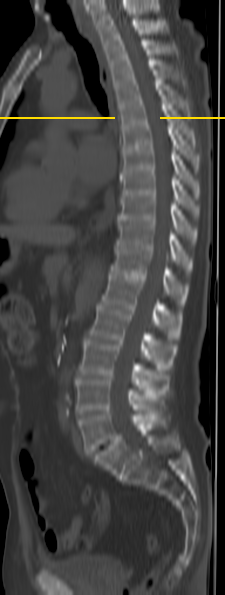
Sagittal CT along the spine; the yellow line, broken over the vertebra, marks the level of the next picture.
The line runs through the body of T6.
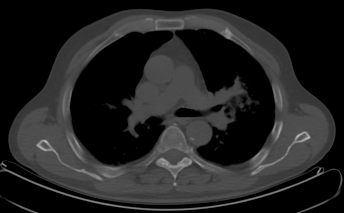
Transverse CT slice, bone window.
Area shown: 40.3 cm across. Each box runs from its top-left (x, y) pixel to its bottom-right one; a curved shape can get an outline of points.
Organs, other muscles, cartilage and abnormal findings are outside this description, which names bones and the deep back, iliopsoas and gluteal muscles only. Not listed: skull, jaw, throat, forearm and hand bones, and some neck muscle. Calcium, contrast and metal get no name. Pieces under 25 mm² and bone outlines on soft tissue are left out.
| Structure | Location |
|---|---|
| T6 vertebra | (159, 126) to (187, 152) and outline (189, 159) (191, 162) (181, 168) (175, 177) (169, 170) (156, 164) (158, 160) (170, 165) (176, 165) (184, 163) |
| part of T7 | (180, 158) to (188, 162) and (159, 158) to (167, 162) |
| left 3rd rib | (227, 33) to (252, 53) |
| left 4th rib | (273, 86) to (281, 109) |
| left 5th rib | (271, 123) to (281, 141) |
| left 6th rib | (250, 150) to (267, 168) |
| left 7th rib | (189, 148) to (222, 171) |
| right 3rd rib | (87, 33) to (119, 60) |
| right 4th rib | (63, 89) to (70, 116) |
| right 5th rib | (68, 135) to (83, 160) |
| right 6th rib | (105, 167) to (123, 177) |
| right 7th rib | (138, 149) to (159, 166) |
| sternum | (154, 19) to (183, 29) |
| left scapula | outline (301, 132) (306, 132) (309, 138) (294, 143) (280, 160) (250, 174) (259, 165) (274, 162) (283, 156) (295, 136) |
| right scapula | outline (44, 139) (48, 141) (64, 163) (71, 167) (94, 173) (103, 179) (98, 179) (85, 172) (71, 168) (63, 164) (54, 152) (39, 148) (37, 144) |
| left deep back muscles | (179, 168) to (207, 186) |
| right deep back muscles | (142, 169) to (170, 186) |